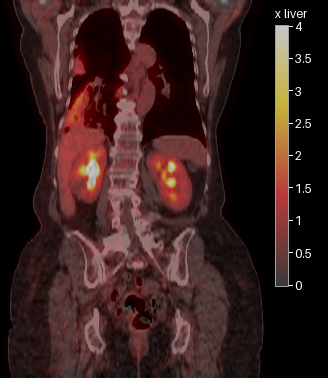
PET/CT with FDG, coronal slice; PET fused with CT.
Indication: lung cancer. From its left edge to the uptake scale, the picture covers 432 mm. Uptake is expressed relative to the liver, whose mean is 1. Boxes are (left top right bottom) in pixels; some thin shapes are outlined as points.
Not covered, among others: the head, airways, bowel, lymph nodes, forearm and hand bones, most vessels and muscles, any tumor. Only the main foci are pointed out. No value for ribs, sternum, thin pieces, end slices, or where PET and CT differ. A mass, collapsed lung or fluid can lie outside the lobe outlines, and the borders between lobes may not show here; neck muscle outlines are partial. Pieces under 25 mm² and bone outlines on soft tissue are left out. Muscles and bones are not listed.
The plane lies in the back part of the trunk.
The left kidney is at (147 153 191 208), mean uptake 1.2 times the liver's. Right kidney (70 144 106 202): mean uptake 1.3 times the liver's. Liver, outline 72,128 94,128 95,131 101,131 103,140 101,143 95,143 94,146 85,146 74,156 69,169 69,180 67,181 69,193 74,203 74,211 72,215 65,215 61,208 57,169 60,141 65,134 70,133, mean uptake on this slice 1.1 times the whole liver's mean. Left lower lobe, (142 56 203 143), mean uptake 0.2 times the liver's. The left upper lobe is at (141 9 191 58), mean uptake 0.2 times the liver's. The spleen is at (153 137 204 165), mean uptake 0.6 times the liver's. The aorta is at (137 78 155 115) and (137 44 156 71), mean uptake 0.7 times the liver's.
Increased uptake in or close to the left kidney lies at (157 162 175 186), (167 162 175 171) and (170 194 174 199); highest among them: peak above 4 times the liver's mean, the top of the scale. Increased uptake in or close to the right kidney lies at (79 150 100 190); peak above 4 times the liver's mean, the top of the scale.
Focal uptake in the chest, right of the midline, at (69 91 85 111): peak uptake 2.0 times the liver's mean. Focal uptake in the chest, right of the midline, at (77 69 79 71): peak uptake 1.4 times the liver's mean.